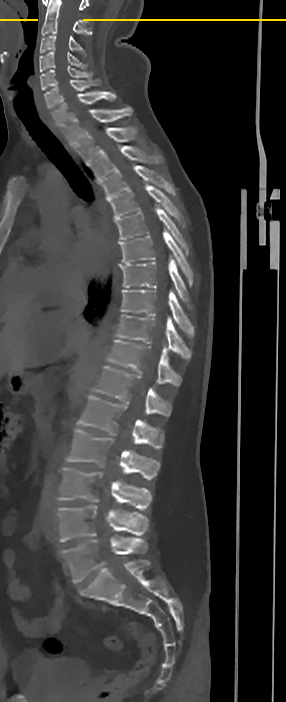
Sagittal CT along the spine; the yellow line, broken over the vertebra, marks the level of the next picture.
The line crosses the C2 vertebral body.
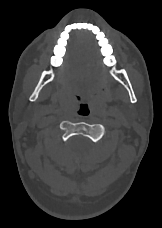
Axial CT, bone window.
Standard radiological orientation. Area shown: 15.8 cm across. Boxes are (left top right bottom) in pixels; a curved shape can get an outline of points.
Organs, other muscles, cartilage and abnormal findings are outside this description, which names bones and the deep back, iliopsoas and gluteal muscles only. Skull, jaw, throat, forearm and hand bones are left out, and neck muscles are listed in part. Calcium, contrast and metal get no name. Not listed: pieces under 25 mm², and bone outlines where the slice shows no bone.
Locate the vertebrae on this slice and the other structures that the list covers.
C2 vertebra: (58 121 105 145)